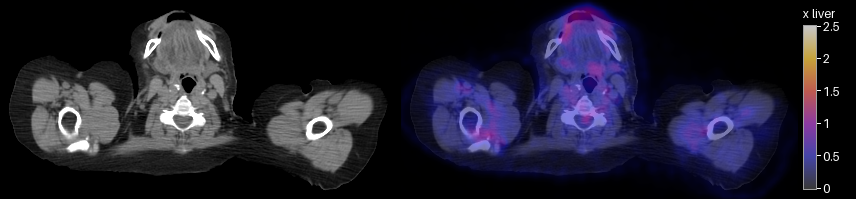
18F-FDG PET/CT, axial slice; CT on the left, PET fused with CT on the right.
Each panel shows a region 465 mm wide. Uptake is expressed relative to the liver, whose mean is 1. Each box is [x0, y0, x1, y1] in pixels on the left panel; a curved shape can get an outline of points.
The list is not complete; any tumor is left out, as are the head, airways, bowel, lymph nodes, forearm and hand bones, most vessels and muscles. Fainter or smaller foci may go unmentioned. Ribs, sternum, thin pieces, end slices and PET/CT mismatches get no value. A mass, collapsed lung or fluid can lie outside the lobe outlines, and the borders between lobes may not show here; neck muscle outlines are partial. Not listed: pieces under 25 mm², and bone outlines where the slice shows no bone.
Level of the middle cervical spine.
Anatomy and uptake:
Left deep back muscles (part): [189, 130, 199, 142]
Right deep back muscles (part): [157, 131, 172, 142]
Left humerus: [307, 116, 332, 139]; mean uptake 0.4 times the liver's
Right humerus: [59, 106, 80, 139]; mean uptake 0.5 times the liver's
Right scapula: [69, 139, 87, 150]
Cervical vertebrae (parts of two levels): [176, 96, 190, 108] and [160, 106, 204, 131]